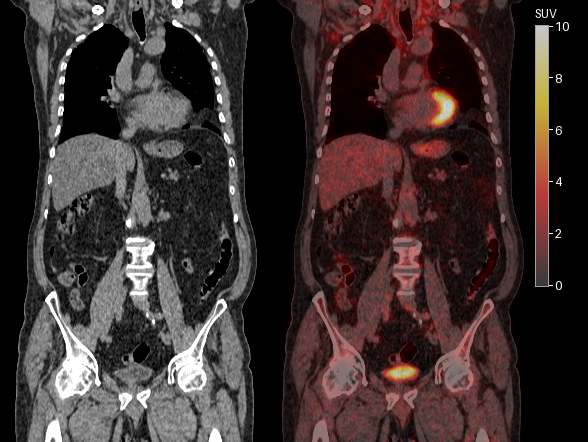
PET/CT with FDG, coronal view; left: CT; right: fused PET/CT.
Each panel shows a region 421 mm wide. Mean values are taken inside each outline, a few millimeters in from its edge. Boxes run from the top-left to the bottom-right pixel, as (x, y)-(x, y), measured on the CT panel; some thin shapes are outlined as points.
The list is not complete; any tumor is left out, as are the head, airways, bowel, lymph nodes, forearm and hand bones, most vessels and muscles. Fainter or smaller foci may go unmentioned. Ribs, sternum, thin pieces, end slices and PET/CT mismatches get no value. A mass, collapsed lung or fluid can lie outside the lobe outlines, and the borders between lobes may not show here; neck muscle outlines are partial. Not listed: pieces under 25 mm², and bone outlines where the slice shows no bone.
The plane lies in the middle of the trunk.
Urinary bladder, (114, 365)-(151, 381), peak above SUV 10, the top of the scale. Liver, (52, 135)-(119, 211) and (126, 148)-(133, 169), SUVmean 1.8. Left lower lobe: (202, 122)-(219, 134) and (182, 124)-(188, 128). Right lower lobe, (59, 114)-(119, 141), SUVmean 0.2. Right middle lobe, (63, 92)-(116, 124), SUVmean 0.3. The left upper lobe is at (160, 22)-(214, 119), SUVmean 0.5. The right upper lobe is at (64, 24)-(127, 95), SUVmean 0.4. Pancreas: (169, 170)-(178, 181). Stomach (146, 140)-(182, 158): SUVmean 2.7. The left thyroid lobe is at (143, 0)-(147, 10). Myocardium (164, 90)-(189, 128): SUVmean 7.5. The left atrium is at (132, 90)-(166, 126), SUVmean 1.5. Right atrium at (127, 116)-(138, 126). Left ventricle at (165, 99)-(176, 123). Aorta, (132, 184)-(150, 224) and (144, 37)-(164, 53), SUVmean 1.3. Left iliac artery: (154, 313)-(162, 319). Right external iliac artery at (106, 335)-(111, 342). Right iliac artery at (116, 313)-(120, 321). Left iliac vein (135, 300)-(149, 314) and (160, 333)-(169, 344): SUVmean 1.3. Right iliac vein (114, 285)-(126, 314) and (99, 324)-(108, 340): SUVmean 1.9. The inferior vena cava is at (115, 142)-(130, 196) and (122, 125)-(136, 138), SUVmean 1.5. Portal and splenic vein: (160, 172)-(164, 177). The pulmonary artery is at (132, 64)-(154, 87), SUVmean 1.5. Left gluteus medius, (218, 311)-(239, 370), SUVmean 1.0. Right gluteus medius, (24, 305)-(51, 383), SUVmean 1.0. The left gluteus minimus is at (207, 324)-(222, 374), SUVmean 0.7. Right gluteus minimus outline (52, 322) (55, 322) (62, 333) (64, 347) (58, 362) (43, 377) (56, 344): SUVmean 0.6. The left iliopsoas is at outline (159, 260) (162, 260) (166, 266) (176, 290) (178, 301) (180, 302) (182, 321) (185, 326) (194, 326) (203, 320) (213, 307) (211, 317) (195, 335) (192, 342) (182, 351) (174, 349) (167, 322) (160, 306) (158, 287) and (198, 384)-(211, 413), SUVmean 1.0. Right iliopsoas outline (116, 255) (119, 255) (119, 282) (117, 283) (111, 316) (105, 329) (98, 333) (91, 347) (87, 347) (68, 327) (64, 317) (69, 318) (73, 324) (86, 326) (89, 323) (95, 290) and (61, 403)-(70, 413): SUVmean 1.0. The left ilium and acetabulum are at outline (220, 298) (224, 300) (225, 308) (211, 322) (209, 329) (206, 331) (201, 350) (200, 366) (195, 366) (194, 364) (184, 366) (178, 374) (177, 372) (173, 373) (173, 381) (168, 383) (167, 369) (169, 361) (179, 352) (186, 350) (193, 344) (196, 335) (212, 316) (216, 302), SUVmean 1.5. Left pubic bone (136, 390)-(149, 407): SUVmean 1.2. The right ilium and acetabulum are at outline (52, 290) (56, 292) (58, 312) (64, 323) (76, 338) (86, 346) (96, 361) (98, 385) (95, 383) (94, 376) (88, 374) (83, 368) (64, 368) (62, 364) (67, 357) (66, 343) (59, 324) (45, 301) (45, 298), SUVmean 1.4. The right pubic bone is at (118, 393)-(131, 409), SUVmean 1.7. Left clavicle: (172, 0)-(181, 8). Right clavicle: (92, 6)-(102, 14). Left femur, (177, 365)-(205, 392) and (208, 427)-(221, 441), SUVmean 0.8. Right femur (55, 363)-(91, 400) and (45, 418)-(61, 441): SUVmean 0.8. Vertebrae (parts of three levels), (125, 217)-(131, 226) and (126, 236)-(145, 242) and (126, 243)-(153, 267) and (127, 273)-(152, 293), SUVmean 1.7. Right ribs at (93, 22)-(102, 29) and (76, 36)-(84, 40) and (66, 49)-(70, 55) and (60, 64)-(65, 70) and (59, 77)-(63, 83) and (59, 94)-(63, 100) and (59, 107)-(62, 115) and (55, 125)-(59, 136) and (50, 146)-(54, 156) and (48, 174)-(51, 183) and (45, 210)-(46, 218). Left ribs at (172, 21)-(181, 27) and (195, 36)-(199, 40) and (207, 49)-(211, 55) and (212, 62)-(215, 68) and (214, 77)-(219, 85) and (217, 94)-(221, 102) and (219, 112)-(224, 121) and (224, 133)-(228, 141) and (229, 157)-(233, 166) and (229, 185)-(233, 194) and (233, 214)-(236, 220).
There is a focus of increased uptake in the lower neck, left of the midline (peak SUV 4.2 in this picture), at (150, 0)-(171, 16). Focal uptake in the lower neck or upper chest, left of the midline, at (148, 19)-(157, 25): peak SUV 4.2 in this picture. A focus of increased uptake lies in the lower neck or upper chest, right of the midline, at (109, 13)-(116, 18); peak SUV 3.6 in this picture. A focus of increased uptake lies in the chest, near the midline, next to the right upper lobe, at (129, 39)-(135, 48); peak SUV 3.5 in this picture. Focal uptake in the chest, right of the midline, at (64, 34)-(70, 38): peak SUV 3.4 in this picture. Focal uptake in the lower neck, right of the midline, next to the right clavicle, at (97, 0)-(103, 3): peak SUV 3.1 in this picture.